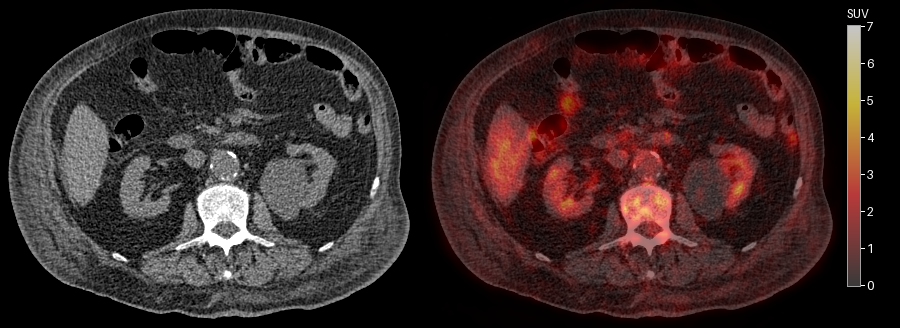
PET/CT with FDG, axial view; left: CT; right: fused PET/CT.
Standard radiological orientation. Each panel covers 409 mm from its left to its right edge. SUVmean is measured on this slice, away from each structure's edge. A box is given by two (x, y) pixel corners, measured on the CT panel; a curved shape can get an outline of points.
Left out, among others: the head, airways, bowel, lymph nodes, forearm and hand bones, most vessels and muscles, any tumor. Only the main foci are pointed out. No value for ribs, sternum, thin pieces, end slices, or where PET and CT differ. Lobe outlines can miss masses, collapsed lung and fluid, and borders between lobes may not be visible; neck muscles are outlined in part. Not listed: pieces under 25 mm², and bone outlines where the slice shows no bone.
Abdominal level.
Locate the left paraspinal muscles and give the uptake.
At (235, 243)-(303, 285); mean SUV 0.6.
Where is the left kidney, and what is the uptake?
At (276, 143)-(335, 207); mean SUV 1.4.
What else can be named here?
IVC: (184, 149)-(204, 167); mean SUV 1.4
Right kidney: (119, 156)-(170, 216); mean SUV 2.2
Left psoas muscle: (253, 196)-(272, 228); mean SUV 1.0
Aorta: (210, 149)-(240, 179); mean SUV 1.7
Left ribs: (372, 177)-(378, 195) and (323, 242)-(332, 250)
Right rib: (113, 253)-(126, 261)
Right psoas muscle: (182, 205)-(197, 233); mean SUV 0.7
Liver: (62, 105)-(107, 204); mean SUV 2.3
Right paraspinal muscles: (147, 251)-(221, 284); mean SUV 0.7
Pancreas: (196, 123)-(217, 133)
Vertebra: outline (215, 186) (230, 186) (246, 192) (249, 198) (244, 228) (251, 236) (272, 244) (244, 238) (230, 245) (227, 255) (221, 245) (211, 245) (207, 241) (178, 248) (204, 235) (205, 223) (199, 215) (198, 197); mean SUV 2.9